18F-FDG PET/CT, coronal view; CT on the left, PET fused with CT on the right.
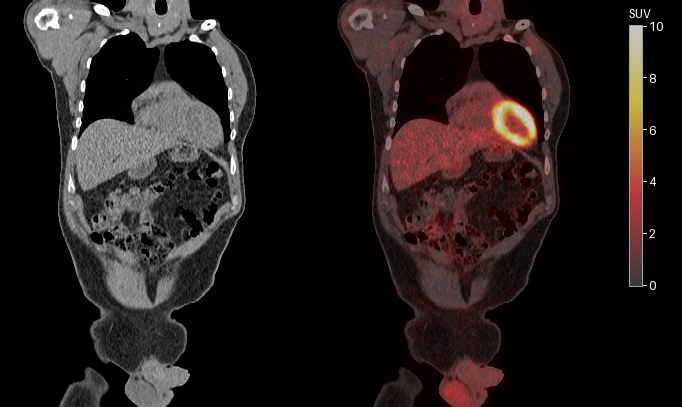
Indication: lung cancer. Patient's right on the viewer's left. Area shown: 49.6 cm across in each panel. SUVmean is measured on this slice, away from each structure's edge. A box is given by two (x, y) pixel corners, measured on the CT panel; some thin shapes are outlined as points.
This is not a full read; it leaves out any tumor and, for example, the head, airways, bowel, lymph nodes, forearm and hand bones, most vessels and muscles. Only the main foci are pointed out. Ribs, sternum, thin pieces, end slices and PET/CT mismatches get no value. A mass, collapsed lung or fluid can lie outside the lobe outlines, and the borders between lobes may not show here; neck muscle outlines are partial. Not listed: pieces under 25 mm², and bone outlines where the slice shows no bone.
The plane lies in the front part of the trunk.
Structures:
- Liver: (75, 118)-(180, 190); SUVmean 2.0
- Right middle lobe: (80, 86)-(139, 132); SUVmean 0.3
- Left upper lobe: (164, 39)-(230, 140); SUVmean 0.2
- Right upper lobe: (85, 34)-(158, 91); SUVmean 0.3
- Stomach: (171, 143)-(198, 160) and (127, 158)-(155, 179); SUVmean 1.8
- Left thyroid lobe: (164, 9)-(177, 29); SUVmean 1.4
- Right thyroid lobe: (147, 4)-(163, 29); SUVmean 1.4
- Myocardium: outline (190, 99) (203, 101) (210, 105) (217, 114) (221, 124) (222, 136) (216, 145) (207, 147) (196, 140) (187, 138) (181, 130) (178, 121) (180, 109); SUVmean 9.0
- Right atrium: (131, 90)-(151, 115); SUVmean 0.9
- Left ventricle: (189, 105)-(217, 142); SUVmean 4.7
- Right ventricle: (142, 83)-(191, 138); SUVmean 1.9
- Left clavicle: (201, 19)-(214, 29)
- Right clavicle: (95, 4)-(108, 16); SUVmean 0.5
- Right humerus: (35, 8)-(58, 29); SUVmean 0.5
- Right ribs: (117, 30)-(128, 35) and (100, 39)-(105, 46) and (86, 58)-(90, 67) and (81, 81)-(84, 91) and (79, 101)-(83, 110) and (76, 118)-(80, 127) and (71, 137)-(76, 147) and (68, 176)-(72, 188)
- Left ribs: (190, 36)-(201, 42) and (212, 47)-(216, 53) and (222, 68)-(225, 76) and (228, 88)-(231, 98) and (230, 113)-(233, 121) and (230, 129)-(235, 138) and (231, 158)-(235, 172)